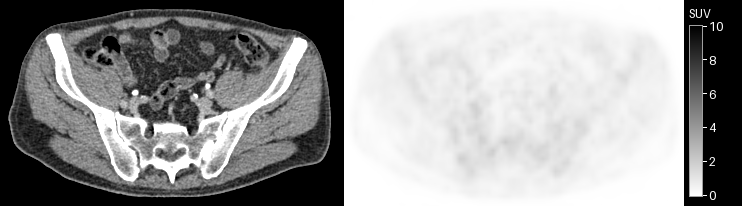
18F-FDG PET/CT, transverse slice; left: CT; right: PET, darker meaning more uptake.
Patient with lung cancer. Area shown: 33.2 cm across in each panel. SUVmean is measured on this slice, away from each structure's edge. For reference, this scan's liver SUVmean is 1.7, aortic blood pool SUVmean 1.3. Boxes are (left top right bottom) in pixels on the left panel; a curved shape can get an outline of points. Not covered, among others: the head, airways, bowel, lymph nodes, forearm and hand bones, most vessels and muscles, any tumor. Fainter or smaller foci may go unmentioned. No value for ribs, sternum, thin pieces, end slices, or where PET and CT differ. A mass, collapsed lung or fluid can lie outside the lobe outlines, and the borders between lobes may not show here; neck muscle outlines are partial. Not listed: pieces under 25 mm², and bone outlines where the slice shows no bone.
Pelvic level.
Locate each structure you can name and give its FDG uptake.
Left iliac artery: (206 86 213 96). Right iliac artery: (120 100 127 107). Left iliac vein at (198 97 213 112). Right iliac vein at (128 99 137 108). The left paraspinal muscles are at (178 171 201 189), mean SUV 0.6. Right paraspinal muscles, (140 170 167 187), mean SUV 0.6. The left gluteus maximus is at outline 280,142 293,143 293,152 242,175 217,181 238,157, mean SUV 0.5. The right gluteus maximus is at (49 136 114 178), mean SUV 0.6. Left gluteus medius, outline 314,65 319,73 319,92 313,121 301,130 255,142 237,152 235,149 246,129 259,117 290,102, mean SUV 0.6. Right gluteus medius, outline 31,62 36,63 54,98 94,126 101,137 101,148 91,147 34,115 26,90 26,71, mean SUV 0.6. Left gluteus minimus, outline 303,54 308,56 307,72 293,95 278,107 259,113 262,106 285,92, mean SUV 0.6. Right gluteus minimus outline 43,49 47,49 50,54 54,76 60,87 84,108 75,107 52,92 41,68: mean SUV 0.6. Left iliopsoas muscle, (215 48 287 107), mean SUV 0.7. The right iliopsoas muscle is at (69 53 122 107), mean SUV 0.8. Left iliac bone, outline 295,37 305,40 307,45 284,92 251,113 221,172 205,178 202,173 205,154 222,135 225,114 247,105 265,92 279,72, mean SUV 1.1. Right iliac bone, outline 49,34 59,34 77,87 89,99 113,113 117,136 136,159 136,178 131,181 115,170 94,113 84,102 69,95 58,82 55,59 46,39, mean SUV 1.1. Sacrum (115 116 224 182): mean SUV 1.3.